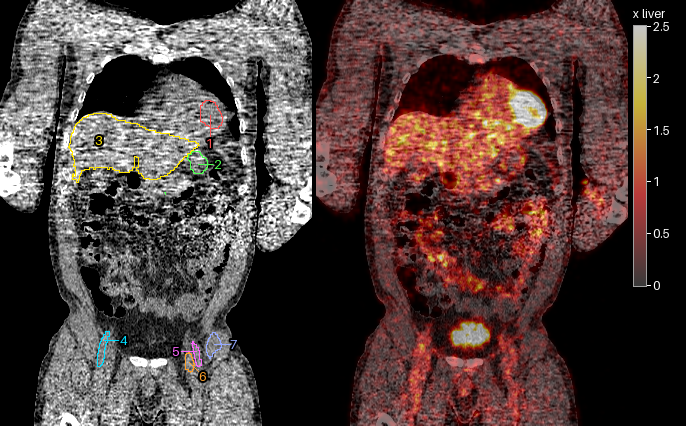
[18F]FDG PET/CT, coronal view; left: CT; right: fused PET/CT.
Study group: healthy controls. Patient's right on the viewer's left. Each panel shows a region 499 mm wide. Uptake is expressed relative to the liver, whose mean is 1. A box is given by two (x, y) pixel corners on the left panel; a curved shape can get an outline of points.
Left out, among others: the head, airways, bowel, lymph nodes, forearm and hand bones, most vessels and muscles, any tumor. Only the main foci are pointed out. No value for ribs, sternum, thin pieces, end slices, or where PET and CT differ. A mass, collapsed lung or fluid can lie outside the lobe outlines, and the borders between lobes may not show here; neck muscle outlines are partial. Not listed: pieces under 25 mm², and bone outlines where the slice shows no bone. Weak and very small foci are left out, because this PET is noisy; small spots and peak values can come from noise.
The plane lies in the front part of the trunk.
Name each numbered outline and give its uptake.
1: left ventricle, above the display maximum of 2.5 x liver
2: stomach with its contents, about 0.5 x liver
3: liver, here 1.1 times the whole liver's mean
4: right external iliac or femoral artery
5: left femoral artery
6: left femoral vein, about 0.6 x liver
7: left iliopsoas muscle
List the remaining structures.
Gallbladder: (91, 168)-(107, 186); about 0.8 x liver
Middle lobe of the right lung: (77, 79)-(145, 119); about 0.3 x liver
Upper lobe of the left lung: outline (190, 59) (200, 59) (201, 60) (206, 60) (208, 63) (211, 64) (212, 66) (215, 67) (215, 68) (219, 73) (219, 75) (220, 77) (222, 79) (223, 79) (223, 80) (225, 81) (226, 83) (228, 83) (228, 87) (230, 91) (231, 96) (234, 100) (234, 103) (235, 104) (235, 116) (237, 117) (237, 121) (238, 122) (238, 137) (237, 138) (237, 140) (236, 140) (236, 139) (232, 134) (232, 132) (230, 129) (230, 126) (232, 122) (233, 117) (235, 116) (235, 113) (234, 112) (231, 112) (229, 108) (225, 106) (225, 105) (223, 103) (222, 103) (222, 101) (220, 99) (218, 99) (218, 98) (216, 96) (215, 96) (215, 95) (213, 93) (212, 93) (211, 91) (208, 90) (207, 88) (204, 87) (203, 85) (201, 85) (199, 82) (194, 81) (192, 80) (191, 78) (189, 77) (186, 77) (185, 75) (182, 75) (181, 74) (177, 74) (176, 72) (173, 72) (172, 70) (170, 69) (170, 67) (171, 66) (173, 66) (175, 63) (183, 63) (185, 60) (189, 60); about 0.4 x liver
Upper lobe of the right lung: (94, 56)-(155, 88); about 0.2 x liver
Pancreas: (141, 174)-(190, 198); about 0.9 x liver
Heart muscle: (190, 92)-(227, 134); about 1.6 x liver
Right atrium: (141, 100)-(156, 121); about 0.8 x liver
Right ventricle: (154, 76)-(205, 137); about 1.2 x liver
Right femoral vein: (104, 343)-(114, 366); about 0.8 x liver
Right iliopsoas muscle: (82, 321)-(98, 359); about 0.2 x liver
Left pubic bone near the pubic tubercle: (151, 359)-(166, 366)
Right pubic bone near the pubic tubercle: (129, 357)-(145, 366); about 0.6 x liver
Right femur: (60, 413)-(78, 425); about 0.2 x liver
Left humerus: (299, 176)-(311, 202); about 0.2 x liver
Right humerus: (0, 141)-(19, 183); about 0.2 x liver
Sternum: (150, 44)-(171, 62)
Right ribs: (124, 47)-(128, 52) and (101, 59)-(109, 65) and (86, 73)-(93, 82) and (79, 92)-(84, 101) and (71, 108)-(76, 119) and (63, 135)-(67, 147) and (63, 168)-(70, 179)
Left ribs: (214, 63)-(220, 71) and (226, 78)-(232, 85) and (235, 98)-(240, 107) and (239, 120)-(243, 132) and (241, 148)-(246, 163) and (239, 184)-(246, 192)
There is also increased uptake at (136, 324)-(172, 344) (peak above the display maximum of 2.5 x liver).